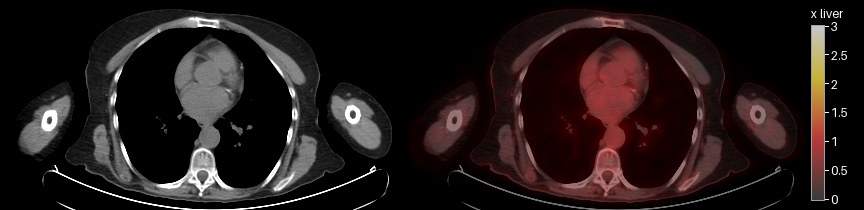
[18F]FDG PET/CT, axial slice; left: CT; right: fused PET/CT.
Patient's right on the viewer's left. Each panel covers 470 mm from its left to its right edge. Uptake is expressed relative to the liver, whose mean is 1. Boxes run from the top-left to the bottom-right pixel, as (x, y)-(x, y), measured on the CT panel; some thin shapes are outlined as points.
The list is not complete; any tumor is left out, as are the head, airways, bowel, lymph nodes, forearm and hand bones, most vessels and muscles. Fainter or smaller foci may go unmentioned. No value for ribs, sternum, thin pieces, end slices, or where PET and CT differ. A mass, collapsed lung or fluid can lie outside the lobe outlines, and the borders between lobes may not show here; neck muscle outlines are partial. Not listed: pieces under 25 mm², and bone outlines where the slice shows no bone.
Thoracic level.
The left lower lobe is at (215, 111)-(290, 186), mean uptake 0.2 times the liver's. The right lower lobe is at (118, 100)-(199, 182), mean uptake 0.2 times the liver's. Right middle lobe, (115, 29)-(203, 109), mean uptake 0.2 times the liver's. The left upper lobe is at (211, 28)-(291, 117), mean uptake 0.2 times the liver's. Right upper lobe at (172, 27)-(209, 36). The myocardium is at (221, 71)-(237, 88). Left atrium, (182, 88)-(227, 120), mean uptake 0.7 times the liver's. The right atrium is at (173, 54)-(192, 90), mean uptake 0.7 times the liver's. The right ventricle is at (205, 45)-(235, 71), mean uptake 0.6 times the liver's. Aorta (199, 127)-(219, 147) and (195, 65)-(215, 85): mean uptake 0.7 times the liver's. Left deep back muscles: (205, 187)-(230, 197). Right deep back muscles at (177, 186)-(196, 195). Left humerus at (345, 105)-(359, 123). The right humerus is at (43, 110)-(57, 129). Left scapula at (275, 175)-(292, 189). Sternum: (194, 18)-(218, 27). Vertebrae (parts of two levels) (189, 148)-(214, 183) and (197, 185)-(207, 191): mean uptake 0.6 times the liver's. Right ribs: (137, 34)-(154, 46) and (115, 70)-(121, 81) and (111, 93)-(115, 105) and (114, 115)-(117, 129) and (121, 143)-(132, 170) and (159, 172)-(189, 187). Left ribs at (271, 60)-(282, 75) and (289, 88)-(294, 97) and (292, 109)-(296, 120) and (286, 128)-(291, 143) and (263, 160)-(279, 186) and (213, 171)-(232, 189).